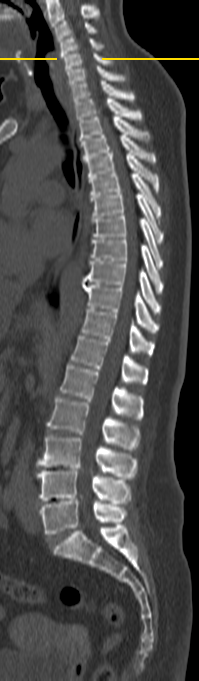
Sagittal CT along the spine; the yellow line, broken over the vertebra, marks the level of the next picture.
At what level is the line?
The line crosses the C5 vertebral body.
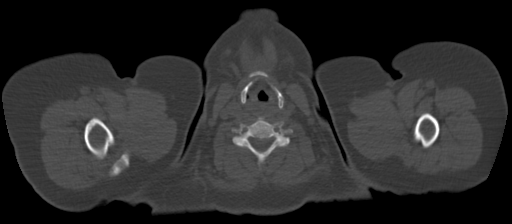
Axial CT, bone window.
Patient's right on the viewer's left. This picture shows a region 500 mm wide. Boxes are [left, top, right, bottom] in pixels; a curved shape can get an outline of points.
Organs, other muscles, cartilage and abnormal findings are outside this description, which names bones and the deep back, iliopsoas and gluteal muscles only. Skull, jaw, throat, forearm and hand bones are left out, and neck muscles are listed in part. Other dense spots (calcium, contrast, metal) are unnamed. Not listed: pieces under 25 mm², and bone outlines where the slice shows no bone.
The C5 vertebra is at [232, 118, 291, 161]. The left humerus is at [414, 112, 439, 148]. Right humerus at [84, 117, 114, 159]. Right scapula: [110, 153, 128, 175]. The left deep back muscles (part) are at [269, 151, 291, 173]. Right deep back muscles (part): [235, 162, 247, 173].